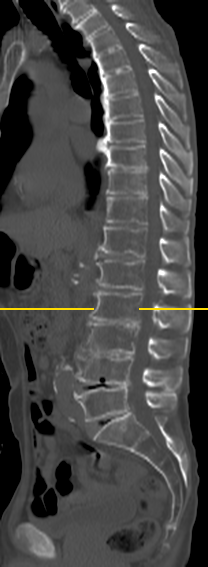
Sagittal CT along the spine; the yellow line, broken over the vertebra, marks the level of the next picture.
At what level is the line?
The line runs through the body of L2.
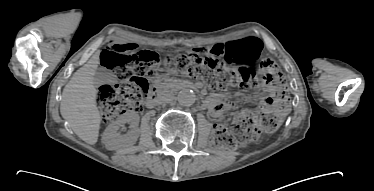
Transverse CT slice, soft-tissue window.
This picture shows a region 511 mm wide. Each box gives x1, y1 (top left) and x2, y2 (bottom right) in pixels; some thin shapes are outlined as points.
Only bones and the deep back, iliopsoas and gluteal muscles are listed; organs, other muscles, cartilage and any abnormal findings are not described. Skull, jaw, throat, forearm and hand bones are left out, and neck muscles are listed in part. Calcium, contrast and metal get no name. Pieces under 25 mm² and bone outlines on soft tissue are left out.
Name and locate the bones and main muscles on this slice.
The L2 vertebra is at outline 167,111 184,113 190,117 194,132 190,144 196,151 208,154 180,155 176,164 176,179 173,179 176,163 172,154 146,153 158,151 163,146 161,138 155,134 156,123. Left 9th rib: x1=291 y1=79 x2=296 y2=88. The left 10th rib is at x1=292 y1=96 x2=298 y2=105. The left 11th rib is at x1=286 y1=118 x2=289 y2=125. Right 9th rib at x1=64 y1=68 x2=71 y2=77. Right 10th rib: x1=57 y1=87 x2=60 y2=100. Right 11th rib: x1=65 y1=122 x2=71 y2=132. The left humerus is at x1=335 y1=78 x2=360 y2=105. Right humerus: x1=16 y1=34 x2=47 y2=86. Left deep back muscles at x1=179 y1=156 x2=231 y2=176. The right deep back muscles are at x1=121 y1=156 x2=172 y2=176. The left psoas is at x1=198 y1=117 x2=210 y2=146. Right psoas at x1=140 y1=118 x2=153 y2=146.